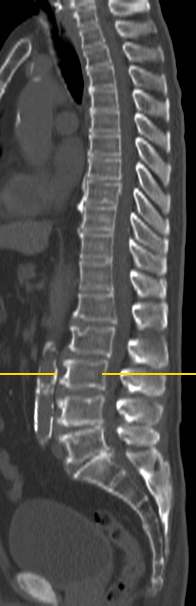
The yellow line on this side view shows where the following axial slice lies.
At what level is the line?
Level: L3.
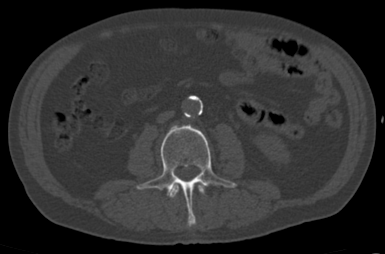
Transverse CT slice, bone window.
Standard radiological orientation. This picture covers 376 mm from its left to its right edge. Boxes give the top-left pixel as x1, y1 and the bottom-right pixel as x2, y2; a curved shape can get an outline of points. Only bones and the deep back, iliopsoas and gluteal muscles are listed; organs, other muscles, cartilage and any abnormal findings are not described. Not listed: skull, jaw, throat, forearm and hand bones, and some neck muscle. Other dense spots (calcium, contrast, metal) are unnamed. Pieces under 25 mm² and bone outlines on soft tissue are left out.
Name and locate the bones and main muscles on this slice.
[{"structure": "part of L2", "location": "x1=170 y1=186 x2=177 y2=196"}, {"structure": "L3 vertebra", "location": "outline 187,124 200,130 205,137 211,171 236,184 203,185 195,182 191,191 194,215 191,225 187,223 189,211 179,183 174,183 171,191 167,191 166,186 137,186 163,174 161,144 164,137 172,127"}, {"structure": "left deep back muscles", "location": "x1=197 y1=189 x2=263 y2=228"}, {"structure": "right deep back muscles", "location": "x1=107 y1=191 x2=185 y2=228"}, {"structure": "left psoas", "location": "x1=214 y1=124 x2=243 y2=176"}, {"structure": "right psoas", "location": "x1=129 y1=129 x2=154 y2=176"}]